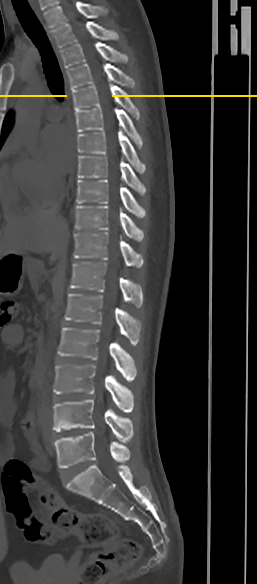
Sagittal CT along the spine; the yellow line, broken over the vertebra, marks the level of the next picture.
Level: T5.
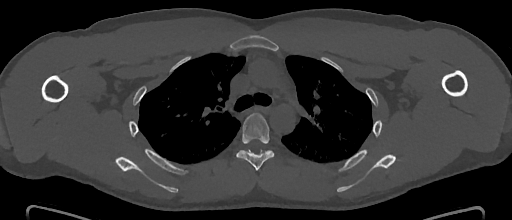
CT, axial slice, bone window.
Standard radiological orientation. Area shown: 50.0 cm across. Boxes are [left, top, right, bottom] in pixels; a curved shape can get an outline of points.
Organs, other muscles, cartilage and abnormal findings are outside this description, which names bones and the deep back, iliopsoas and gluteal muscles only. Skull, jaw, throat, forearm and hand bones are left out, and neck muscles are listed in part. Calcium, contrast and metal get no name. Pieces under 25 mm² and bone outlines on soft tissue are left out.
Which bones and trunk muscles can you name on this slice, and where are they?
Structures:
- T5 vertebra: [241, 113, 269, 143] and [236, 151, 274, 170]
- Left 2nd rib: [321, 57, 342, 72]
- Left 3rd rib: [366, 88, 377, 105]
- Left 4th rib: [372, 120, 382, 136]
- Left 5th rib: [338, 150, 367, 170]
- Right 2nd rib: [171, 56, 191, 72]
- Right 3rd rib: [134, 86, 146, 104]
- Right 4th rib: [129, 120, 137, 136]
- Right 5th rib: outline 146,148 165,159 175,168 187,172 175,173 164,169 147,156 144,152
- Sternum: [230, 35, 277, 50]
- Left humerus: [442, 70, 469, 97]
- Right humerus: [41, 75, 68, 103]
- Left scapula: outline 387,154 395,156 395,161 389,167 386,169 376,167 363,180 349,189 339,192 339,187 357,182 379,159
- Right scapula: outline 121,156 134,162 153,181 167,187 177,188 177,190 170,192 153,183 137,170 124,172 116,164 116,159
- Left deep back muscles: [261, 160, 296, 189]
- Right deep back muscles: [215, 160, 253, 189]